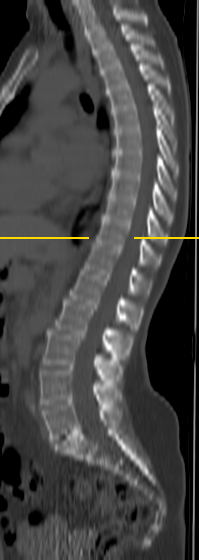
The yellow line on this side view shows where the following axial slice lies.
The line crosses the T11 vertebral body.
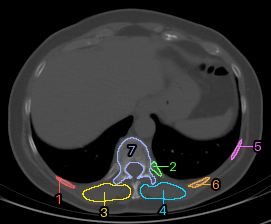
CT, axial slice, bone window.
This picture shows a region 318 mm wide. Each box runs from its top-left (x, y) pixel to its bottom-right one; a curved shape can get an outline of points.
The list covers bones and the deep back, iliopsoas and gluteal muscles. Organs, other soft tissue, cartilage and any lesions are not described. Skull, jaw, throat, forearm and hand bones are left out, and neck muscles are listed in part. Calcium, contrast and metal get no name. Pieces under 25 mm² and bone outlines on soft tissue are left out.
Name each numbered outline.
1: right 10th rib
2: left 11th rib
3: right deep back muscles
4: left deep back muscles
5: left 9th rib
6: left 10th rib
7: T11 vertebra
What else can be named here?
Part of T10: (132, 181) to (139, 198)
Left 6th rib: (214, 49) to (219, 53)
Left 7th rib: (232, 64) to (240, 77)
Left 8th rib: (241, 97) to (245, 113)
Right 7th rib: (35, 62) to (44, 76)
Right 8th rib: (25, 98) to (29, 114)
Right 9th rib: (29, 136) to (36, 153)
Right 11th rib: (105, 163) to (119, 179)